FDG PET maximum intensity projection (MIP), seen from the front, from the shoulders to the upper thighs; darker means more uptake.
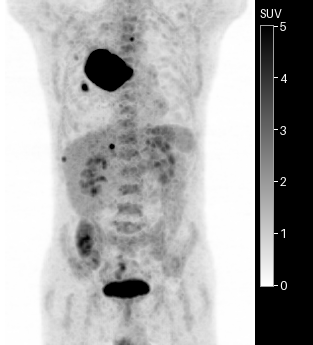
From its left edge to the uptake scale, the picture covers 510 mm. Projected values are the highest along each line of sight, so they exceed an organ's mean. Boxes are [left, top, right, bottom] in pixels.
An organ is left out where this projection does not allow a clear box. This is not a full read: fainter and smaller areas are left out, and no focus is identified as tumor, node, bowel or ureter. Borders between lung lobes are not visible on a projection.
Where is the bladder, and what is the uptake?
At [101, 277, 151, 305]; peak above the display maximum of SUV 5.
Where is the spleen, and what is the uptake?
At [154, 124, 195, 155]; around SUV 1.9 as projected.
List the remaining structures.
Right kidney: [74, 146, 115, 200]; SUV up to 4.5 here
Left kidney: [145, 133, 179, 192]; SUV up to 3.9 here
Increased uptake in the chest, right of the midline covers [83, 47, 134, 92] (peak above the display maximum of SUV 5). A focus of increased uptake lies over the right adrenal, at [108, 143, 114, 149]; peak above the display maximum of SUV 5. There is a focus of increased uptake in the chest, near the midline (peak above the display maximum of SUV 5), at [129, 36, 134, 41].
Further areas of uptake project over the abdomen or pelvis at [78, 235, 90, 248]; peak above the display maximum of SUV 5.